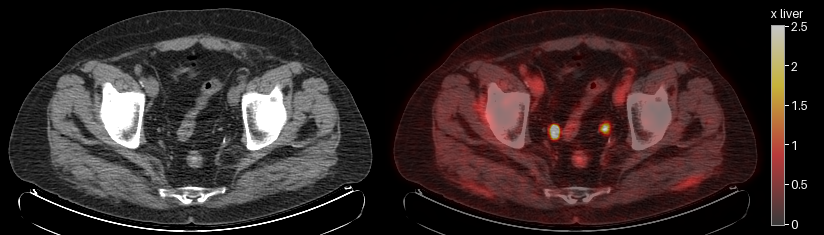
FDG PET/CT, transverse slice; left: CT; right: fused PET/CT.
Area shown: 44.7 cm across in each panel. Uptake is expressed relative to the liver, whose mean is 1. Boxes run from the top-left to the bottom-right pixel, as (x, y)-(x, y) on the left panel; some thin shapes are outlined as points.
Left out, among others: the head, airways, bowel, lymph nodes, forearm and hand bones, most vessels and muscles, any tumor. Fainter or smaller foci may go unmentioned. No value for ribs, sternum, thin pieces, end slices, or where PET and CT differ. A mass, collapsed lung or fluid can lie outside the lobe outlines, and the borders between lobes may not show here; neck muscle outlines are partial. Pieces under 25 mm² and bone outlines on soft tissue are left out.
The slice passes through the pelvis.
Structures:
- Left external iliac or femoral artery: (238, 80)-(245, 90)
- Right external iliac or femoral artery: (139, 78)-(146, 86)
- Left external iliac or femoral vein: (228, 87)-(239, 105)
- Right external iliac or femoral vein: (145, 80)-(157, 97)
- Left gluteus maximus: (223, 143)-(334, 203); mean uptake 0.3 times the liver's
- Right gluteus maximus: (52, 140)-(159, 206); mean uptake 0.3 times the liver's
- Left gluteus medius: (294, 95)-(333, 149); mean uptake 0.3 times the liver's
- Right gluteus medius: (49, 92)-(83, 142); mean uptake 0.4 times the liver's
- Left gluteus minimus: (278, 91)-(309, 144); mean uptake 0.3 times the liver's
- Right gluteus minimus: outline (80, 91) (85, 93) (92, 113) (110, 137) (110, 142) (95, 136) (78, 116) (76, 107); mean uptake 0.4 times the liver's
- Left iliopsoas: (248, 66)-(292, 92); mean uptake 0.3 times the liver's
- Right iliopsoas: (92, 64)-(136, 91); mean uptake 0.4 times the liver's
- Left ilium and acetabulum: (242, 86)-(285, 149); mean uptake 0.2 times the liver's
- Right ilium and acetabulum: (101, 83)-(143, 148); mean uptake 0.3 times the liver's
- Sacrum: (160, 187)-(224, 203); mean uptake 0.2 times the liver's
There is also increased uptake at (165, 125)-(173, 138) and (217, 125)-(222, 131) (highest among them: peak above 2.5 times the liver's mean, the top of the scale), outside the named organs.